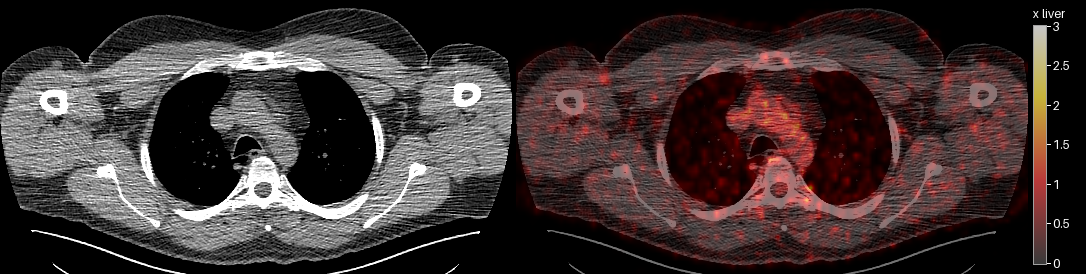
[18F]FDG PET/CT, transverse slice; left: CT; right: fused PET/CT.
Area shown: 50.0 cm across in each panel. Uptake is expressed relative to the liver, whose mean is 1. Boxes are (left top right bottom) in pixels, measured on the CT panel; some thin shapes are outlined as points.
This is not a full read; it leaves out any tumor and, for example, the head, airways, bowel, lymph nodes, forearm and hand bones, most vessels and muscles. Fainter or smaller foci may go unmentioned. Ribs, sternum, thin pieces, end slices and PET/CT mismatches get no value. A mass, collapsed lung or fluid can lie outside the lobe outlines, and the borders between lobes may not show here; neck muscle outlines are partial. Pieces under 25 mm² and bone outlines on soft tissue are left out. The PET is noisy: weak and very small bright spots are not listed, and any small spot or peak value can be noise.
The slice passes through the chest.
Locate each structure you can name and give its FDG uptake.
| Structure | Location | Uptake |
|---|---|---|
| left lower lobe | (288 175 346 204) | - |
| left upper lobe | (288 74 374 196) | mean uptake 0.3 times the liver's |
| right upper lobe | (152 76 238 205) | mean uptake 0.3 times the liver's |
| aorta | (235 95 297 162) | mean uptake 0.9 times the liver's |
| pulmonary artery | (272 113 280 122) | - |
| left deep back muscles | (269 204 300 231) | mean uptake 0.3 times the liver's |
| right deep back muscles | (226 206 260 232) | mean uptake 0.4 times the liver's |
| left humerus | (453 83 480 106) | mean uptake 0.2 times the liver's |
| right humerus | (39 89 68 114) | mean uptake 0.3 times the liver's |
| left scapula | outline 413,163 424,165 425,170 410,180 401,198 393,206 365,227 364,224 368,219 381,213 400,195 | - |
| right scapula | outline 107,164 113,167 125,199 146,217 157,220 159,222 157,226 122,199 117,185 111,178 97,173 99,167 | - |
| sternum | (234 51 284 70) | - |
| vertebra | (232 167 297 209) | - |
| right ribs | (184 63 202 75) and (141 144 151 179) and outline 243,177 245,187 233,196 228,207 211,216 194,220 175,212 174,209 199,212 218,205 | - |
| left ribs | (372 116 382 159) and outline 282,176 302,198 324,209 342,209 361,195 367,193 367,197 350,214 324,217 300,209 281,188 | - |